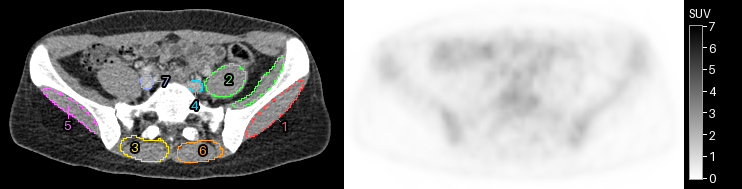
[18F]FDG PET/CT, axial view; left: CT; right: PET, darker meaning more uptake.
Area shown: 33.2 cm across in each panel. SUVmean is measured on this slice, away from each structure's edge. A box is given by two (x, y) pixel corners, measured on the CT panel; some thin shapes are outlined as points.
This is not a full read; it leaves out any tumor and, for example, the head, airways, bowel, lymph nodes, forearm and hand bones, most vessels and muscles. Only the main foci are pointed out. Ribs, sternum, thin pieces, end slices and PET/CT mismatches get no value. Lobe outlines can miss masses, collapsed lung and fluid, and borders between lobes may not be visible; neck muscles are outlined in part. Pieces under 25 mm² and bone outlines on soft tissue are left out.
Pelvis.
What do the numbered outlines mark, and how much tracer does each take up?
1: left gluteus medius, SUVmean about 0.4
2: left psoas and iliacus, SUVmean about 0.7
3: right deep back muscles, SUVmean about 0.6
4: left iliac vein
5: right gluteus medius, SUVmean about 0.5
6: left deep back muscles, SUVmean about 0.6
7: right iliac vein
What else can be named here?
Left iliac artery: (203, 68)-(211, 76)
Right iliac artery: (141, 66)-(151, 73)
Right psoas: (98, 63)-(139, 97); SUVmean about 0.7
Right iliacus: outline (61, 69) (87, 88) (94, 89) (108, 98) (110, 102) (98, 102) (78, 93) (63, 79)
Left ilium: outline (291, 37) (296, 37) (307, 52) (307, 73) (253, 114) (243, 129) (240, 144) (232, 151) (223, 142) (227, 109) (237, 111) (253, 105) (275, 84) (286, 60) (286, 41); SUVmean about 1.3
Right ilium: outline (38, 45) (45, 45) (49, 62) (70, 88) (98, 105) (114, 109) (119, 137) (110, 150) (101, 139) (100, 126) (94, 115) (80, 102) (57, 88) (37, 85) (32, 80) (30, 58); SUVmean about 1.3
Sacrum: (117, 105)-(133, 128) and (209, 112)-(222, 131) and (147, 126)-(156, 133)
Vertebra: (131, 83)-(222, 121); SUVmean about 1.9